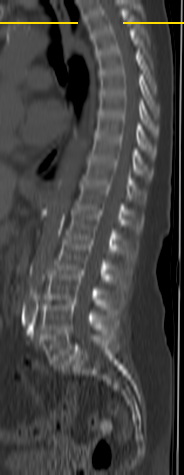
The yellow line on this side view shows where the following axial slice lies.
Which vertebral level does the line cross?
The line runs through the body of T4.
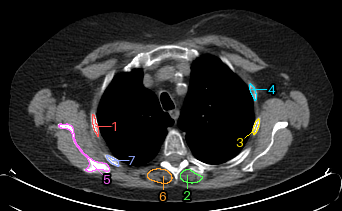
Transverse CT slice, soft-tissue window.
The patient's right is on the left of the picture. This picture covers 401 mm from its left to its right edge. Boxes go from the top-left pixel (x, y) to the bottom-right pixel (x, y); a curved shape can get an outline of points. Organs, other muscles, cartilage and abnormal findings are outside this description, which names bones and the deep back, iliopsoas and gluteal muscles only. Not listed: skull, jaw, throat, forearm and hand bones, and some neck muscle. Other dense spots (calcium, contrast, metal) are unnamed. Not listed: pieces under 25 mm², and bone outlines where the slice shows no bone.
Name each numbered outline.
1: right rib 3
2: left paraspinal muscles
3: left rib 4
4: left rib 3
5: right scapula
6: right paraspinal muscles
7: right rib 4
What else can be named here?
T4: (164, 131) to (185, 155) and (161, 162) to (185, 177)
Part of T5: (190, 166) to (202, 172) and (180, 160) to (187, 165)
Left rib 2: (222, 52) to (234, 71)
Left rib 5: (226, 149) to (249, 167) and (187, 155) to (206, 169)
Right rib 1: (124, 63) to (131, 71)
Right rib 2: (102, 74) to (112, 91)
Sternum: (146, 45) to (188, 63)
Left scapula: outline (277, 122) (285, 122) (286, 125) (275, 131) (271, 145) (263, 154) (255, 159) (252, 164) (252, 169) (244, 169) (270, 144) (272, 131)